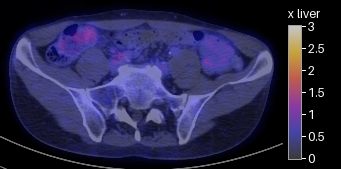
18F-FDG PET/CT, axial slice; PET fused with CT.
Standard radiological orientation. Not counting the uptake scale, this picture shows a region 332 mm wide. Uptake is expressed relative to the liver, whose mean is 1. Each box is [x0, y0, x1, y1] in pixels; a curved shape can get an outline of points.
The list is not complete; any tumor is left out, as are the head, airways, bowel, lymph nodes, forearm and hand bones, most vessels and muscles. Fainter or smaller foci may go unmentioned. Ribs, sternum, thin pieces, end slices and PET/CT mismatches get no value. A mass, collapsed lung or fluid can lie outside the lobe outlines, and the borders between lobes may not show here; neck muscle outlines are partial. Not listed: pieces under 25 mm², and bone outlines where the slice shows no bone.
The slice passes through the pelvis.
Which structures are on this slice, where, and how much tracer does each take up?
Structures:
Left iliac artery: [168, 49, 176, 55]
Right iliac artery: [118, 52, 130, 59]
Left iliac vein: [157, 61, 167, 73]
Right iliac vein: [109, 60, 120, 70]
Left paraspinal muscles: [144, 127, 174, 146]; about 0.3 x liver
Right paraspinal muscles: [105, 124, 132, 145]; about 0.3 x liver
Left gluteus maximus: [195, 125, 211, 134]
Right gluteus maximus: [56, 118, 83, 135]
Left gluteus medius: [199, 77, 266, 123]; about 0.3 x liver
Right gluteus medius: outline 18,64 56,87 74,104 80,117 71,119 44,106 27,88 17,70; about 0.3 x liver
Left iliopsoas muscle: outline 178,51 188,51 196,57 202,80 213,80 250,68 236,79 195,93 180,84 169,71 168,62; about 0.3 x liver
Right iliopsoas muscle: [38, 50, 107, 87]; about 0.4 x liver
Left iliac bone: outline 265,51 271,59 270,70 256,79 228,84 218,89 203,104 188,139 181,144 177,123 188,97 208,94 223,84 242,79 253,69 259,55; about 0.4 x liver
Right iliac bone: outline 25,38 30,44 34,62 41,70 67,86 85,92 86,98 103,119 104,130 99,141 90,137 72,96 16,57 17,45; about 0.4 x liver
Sacrum: outline 124,66 152,68 158,73 161,85 170,94 185,97 183,108 177,112 165,100 157,98 145,108 133,105 143,105 139,98 135,101 130,101 126,96 119,98 116,107 123,109 135,122 138,139 132,125 118,119 114,113 106,114 97,103 89,100 86,93 87,89 112,81 and [146, 109, 162, 122]; about 0.5 x liver